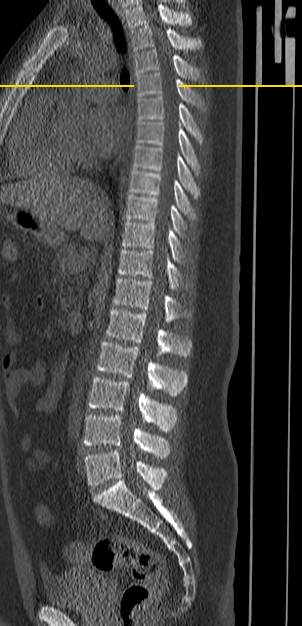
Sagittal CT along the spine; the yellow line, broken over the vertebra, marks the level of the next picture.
The line runs through the body of T4.
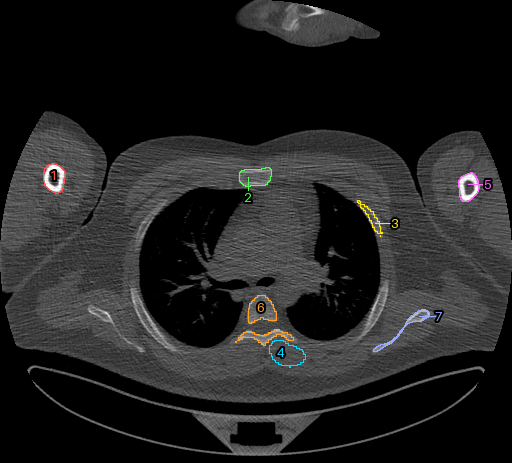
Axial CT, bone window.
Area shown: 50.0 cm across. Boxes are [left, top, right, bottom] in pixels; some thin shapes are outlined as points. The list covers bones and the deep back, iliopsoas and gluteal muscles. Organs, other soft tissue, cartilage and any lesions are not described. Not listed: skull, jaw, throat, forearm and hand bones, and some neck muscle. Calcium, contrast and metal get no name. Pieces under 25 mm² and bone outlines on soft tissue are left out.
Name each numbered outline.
1: right humerus
2: sternum
3: left 3rd rib
4: left deep back muscles
5: left humerus
6: T4 vertebra
7: left scapula
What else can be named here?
Left 4th rib: outline 386,280 387,296 382,310 368,331 357,339 365,331 369,315
Right 3rd rib: [137, 204, 163, 240]
Right 4th rib: outline 131,288 136,288 142,307 154,327 176,350 164,347 144,327 135,311
Right scapula: outline 91,305 106,311 119,333 142,350 128,343 109,322 90,313 88,307
Right deep back muscles: [224, 340, 260, 368]